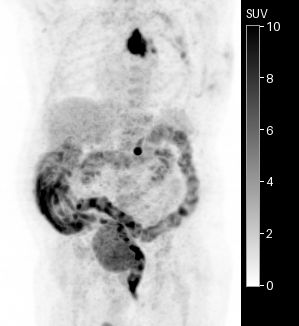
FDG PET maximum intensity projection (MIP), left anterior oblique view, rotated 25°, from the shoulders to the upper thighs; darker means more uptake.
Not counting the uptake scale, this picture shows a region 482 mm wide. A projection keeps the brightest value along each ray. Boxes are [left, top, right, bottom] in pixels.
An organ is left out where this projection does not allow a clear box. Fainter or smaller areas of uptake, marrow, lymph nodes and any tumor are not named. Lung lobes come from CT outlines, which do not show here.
Liver, [44, 97, 132, 168], projected value about SUV 2.8. The left kidney is at [143, 143, 178, 191], peak SUV 7.2 in this picture. Right kidney [69, 146, 109, 194]: peak SUV 7.2 in this picture. Urinary bladder, [89, 206, 143, 284], peak above SUV 10, the top of the scale.
Focal uptake over the left adrenal gland, at [132, 137, 143, 155]: peak above SUV 10, the top of the scale. An area of increased uptake lies over the aorta, covering [124, 27, 158, 59]; peak above SUV 10, the top of the scale. Focal uptake in the chest, left of the midline, at [179, 50, 187, 59]: peak SUV 5.0 in this picture. A focus of increased uptake lies in the chest, left of the midline, at [176, 37, 183, 45]; peak SUV 3.6 in this picture. A focus of increased uptake lies in the chest, left of the midline, at [160, 16, 171, 23]; peak SUV 3.5 in this picture. Focal uptake in the chest, left of the midline, at [159, 13, 166, 16]: peak SUV 3.3 in this picture.
Further increased uptake at [170, 130, 198, 207], [100, 149, 133, 170] and [145, 124, 173, 143] (brightest of these: peak SUV 7.2 in this picture) lies outside the named organs, though on this projection it may overlap them. There is also increased uptake at [32, 136, 97, 236], [140, 203, 189, 242] and [126, 245, 146, 299] on this projection (brightest of these: peak above SUV 10, the top of the scale).